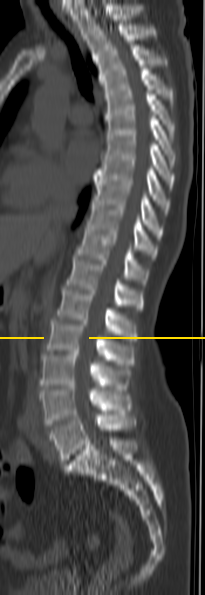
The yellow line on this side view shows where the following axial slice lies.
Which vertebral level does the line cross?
The slice is at L2.
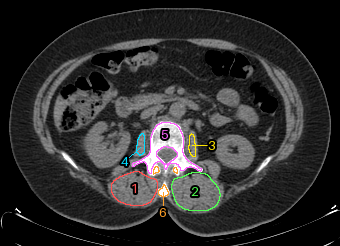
CT, axial slice, soft-tissue window.
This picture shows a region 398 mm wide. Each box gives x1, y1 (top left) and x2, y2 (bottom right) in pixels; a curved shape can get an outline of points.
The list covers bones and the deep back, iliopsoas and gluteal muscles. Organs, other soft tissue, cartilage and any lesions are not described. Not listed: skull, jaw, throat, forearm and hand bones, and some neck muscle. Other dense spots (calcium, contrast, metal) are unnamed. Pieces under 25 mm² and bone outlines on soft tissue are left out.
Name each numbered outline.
1: right deep back muscles
2: left deep back muscles
3: left psoas
4: right psoas
5: L2 vertebra
6: L1 vertebra
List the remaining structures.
Left 11th rib: x1=258 y1=160 x2=269 y2=171
Right 11th rib: x1=62 y1=153 x2=76 y2=168